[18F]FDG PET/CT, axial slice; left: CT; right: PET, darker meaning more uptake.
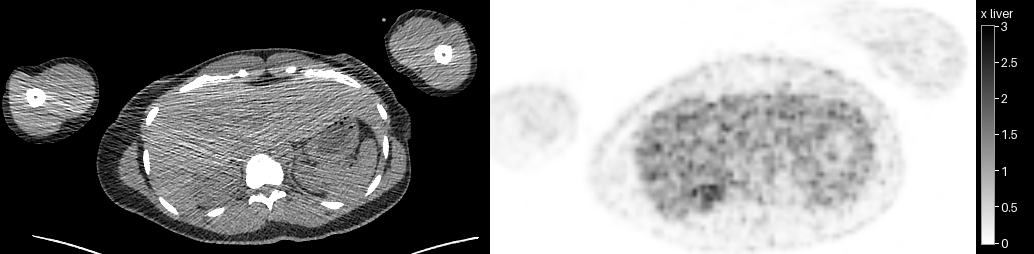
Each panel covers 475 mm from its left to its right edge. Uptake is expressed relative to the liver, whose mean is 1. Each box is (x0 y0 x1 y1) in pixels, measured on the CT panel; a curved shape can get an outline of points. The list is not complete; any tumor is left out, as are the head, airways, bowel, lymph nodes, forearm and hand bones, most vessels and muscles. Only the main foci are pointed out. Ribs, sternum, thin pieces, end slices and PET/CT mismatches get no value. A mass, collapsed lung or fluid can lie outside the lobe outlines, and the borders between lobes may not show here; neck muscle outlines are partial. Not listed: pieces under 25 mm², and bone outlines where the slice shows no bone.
The slice passes through the abdomen.
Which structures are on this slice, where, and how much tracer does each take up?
[{"structure": "left kidney", "location": "(298 171 314 187)"}, {"structure": "right kidney", "location": "(193 168 235 199)", "uptake": "mean uptake 1.3 times the liver's"}, {"structure": "liver", "location": "(149 77 369 210)", "uptake": "mean uptake on this slice 1.0 times the whole liver's mean"}, {"structure": "spleen", "location": "(313 140 377 199)", "uptake": "mean uptake 0.9 times the liver's"}, {"structure": "stomach", "location": "(305 112 358 165)", "uptake": "mean uptake 0.9 times the liver's"}, {"structure": "aorta", "location": "(272 143 291 160)", "uptake": "mean uptake 0.8 times the liver's"}, {"structure": "inferior vena cava", "location": "(233 141 252 160)"}, {"structure": "left deep back muscles", "location": "(274 198 323 223)", "uptake": "mean uptake 0.3 times the liver's"}, {"structure": "right deep back muscles", "location": "(215 204 267 229)", "uptake": "mean uptake 0.3 times the liver's"}, {"structure": "left humerus", "location": "(434 45 452 63)", "uptake": "mean uptake 0.1 times the liver's"}, {"structure": "right humerus", "location": "(26 88 45 106)", "uptake": "mean uptake 0.2 times the liver's"}, {"structure": "vertebra", "location": "(246 156 282 188) and (249 192 285 208)", "uptake": "mean uptake 0.9 times the liver's"}, {"structure": "right ribs", "location": "(181 76 205 89) and (147 107 157 123) and (143 150 148 174) and (160 198 176 212) and (208 209 222 215)"}, {"structure": "left ribs", "location": "(334 72 359 86) and (377 104 385 118) and (383 136 388 157) and (366 175 380 194) and (323 203 342 208)"}]
On PET there is increased uptake at (216 194 222 199) and (218 186 226 193), in or next to the right kidney (brightest of these: peak uptake 2.4 times the liver's mean).